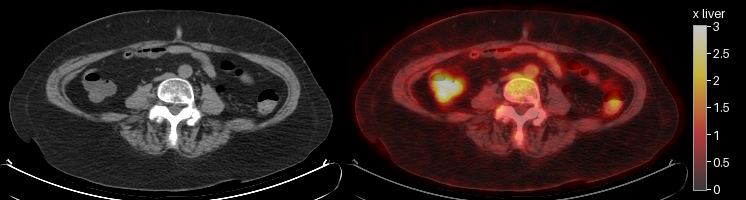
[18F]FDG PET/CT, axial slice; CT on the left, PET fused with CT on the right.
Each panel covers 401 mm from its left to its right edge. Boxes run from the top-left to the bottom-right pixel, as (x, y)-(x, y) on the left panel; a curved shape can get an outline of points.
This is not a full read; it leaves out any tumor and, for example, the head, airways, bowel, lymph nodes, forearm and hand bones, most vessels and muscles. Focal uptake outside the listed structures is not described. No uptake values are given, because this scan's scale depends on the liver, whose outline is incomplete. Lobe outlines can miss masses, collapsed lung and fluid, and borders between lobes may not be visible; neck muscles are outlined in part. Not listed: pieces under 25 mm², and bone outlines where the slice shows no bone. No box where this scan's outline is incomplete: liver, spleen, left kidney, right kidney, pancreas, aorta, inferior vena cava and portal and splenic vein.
Abdominal level.
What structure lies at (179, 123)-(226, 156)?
Left deep back muscles.
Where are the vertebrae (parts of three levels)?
At (157, 78)-(199, 137) and (149, 108)-(161, 118) and (171, 135)-(175, 142).
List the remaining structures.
Left psoas: (201, 86)-(222, 113)
Right deep back muscles: (121, 118)-(167, 153)
Right psoas: (127, 85)-(152, 108)